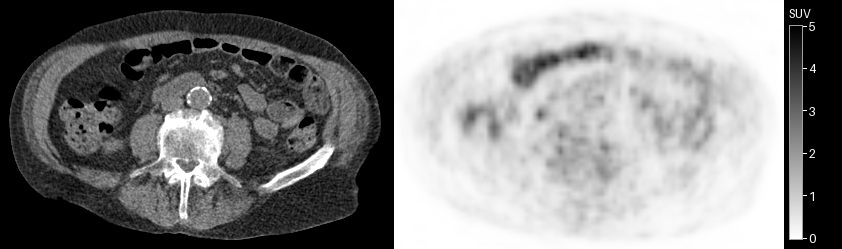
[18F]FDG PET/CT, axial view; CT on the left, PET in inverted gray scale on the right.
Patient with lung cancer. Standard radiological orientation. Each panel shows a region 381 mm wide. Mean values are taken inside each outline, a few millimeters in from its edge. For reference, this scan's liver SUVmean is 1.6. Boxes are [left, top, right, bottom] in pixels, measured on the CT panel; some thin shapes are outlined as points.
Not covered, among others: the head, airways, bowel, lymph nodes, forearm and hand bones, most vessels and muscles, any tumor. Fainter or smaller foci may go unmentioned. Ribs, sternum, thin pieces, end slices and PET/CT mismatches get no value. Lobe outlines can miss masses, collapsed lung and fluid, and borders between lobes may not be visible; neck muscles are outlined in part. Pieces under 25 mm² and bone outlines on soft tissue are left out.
Level of the iliac crests.
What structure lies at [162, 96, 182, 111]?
Inferior vena cava, SUVmean about 0.9, below the liver.
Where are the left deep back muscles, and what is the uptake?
At [191, 186, 248, 228]; SUVmean about 0.8.
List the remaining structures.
Right deep back muscles: [120, 179, 178, 223]; SUVmean about 0.6
Aorta: [186, 87, 211, 108]; SUVmean about 1.4, similar to the liver
Vertebrae (parts of two levels): outline 180,110 182,118 199,116 205,110 221,127 221,148 216,163 239,183 237,186 220,177 208,185 204,177 192,174 188,179 185,218 180,217 179,212 182,184 178,172 165,175 164,172 148,171 131,175 156,162 160,155 160,129 166,115 176,116 and [171, 173, 179, 182] and [196, 176, 205, 186]; SUVmean about 1.7
Left psoas: [225, 118, 248, 165]; SUVmean about 0.7
Right kidney: [105, 141, 121, 151]
Right psoas: [131, 113, 159, 158]; SUVmean about 0.9
Left ilium: outline 326,141 332,142 335,148 324,166 275,191 259,188 277,173 298,166; SUVmean about 0.7